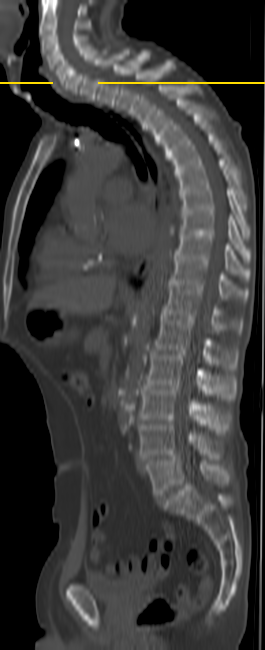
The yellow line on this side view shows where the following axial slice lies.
Level: T1.
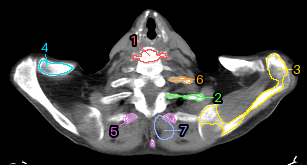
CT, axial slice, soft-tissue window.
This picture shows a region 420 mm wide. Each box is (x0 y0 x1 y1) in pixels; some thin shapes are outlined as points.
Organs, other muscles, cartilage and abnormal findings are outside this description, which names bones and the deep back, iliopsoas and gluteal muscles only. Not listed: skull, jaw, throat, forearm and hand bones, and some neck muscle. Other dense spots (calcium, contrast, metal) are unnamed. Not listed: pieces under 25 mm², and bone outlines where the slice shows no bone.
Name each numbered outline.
1: C6 vertebra
2: left 2nd rib
3: left scapula
4: right clavicle
5: T3 vertebra
6: left 1st rib
7: left deep back muscles
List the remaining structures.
Part of C7: (123 62 170 75)
T1 vertebra: (126 75 164 89)
Part of T2: (130 90 167 116)
Left 3rd rib: (176 111 195 121)
Right 1st rib: (111 78 129 86)
Right 2nd rib: (102 92 133 103)
Right 3rd rib: (113 115 124 120)
Left clavicle: (221 58 263 73)
Right scapula: outline 29,59 36,64 34,75 39,88 49,102 75,127 76,132 61,124 44,105 20,85 18,76 26,69 18,67 and (91 109 102 137)
Right deep back muscles: (128 107 146 140)